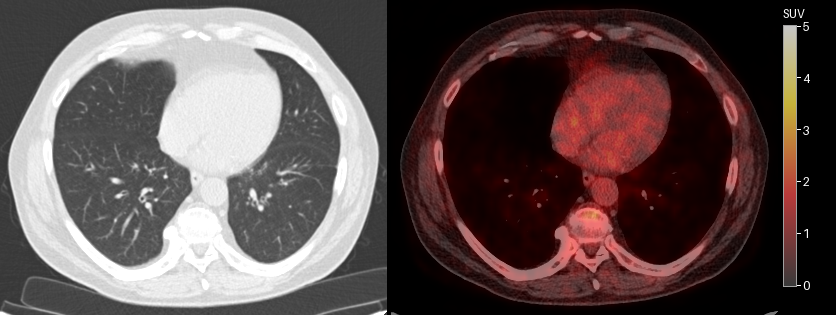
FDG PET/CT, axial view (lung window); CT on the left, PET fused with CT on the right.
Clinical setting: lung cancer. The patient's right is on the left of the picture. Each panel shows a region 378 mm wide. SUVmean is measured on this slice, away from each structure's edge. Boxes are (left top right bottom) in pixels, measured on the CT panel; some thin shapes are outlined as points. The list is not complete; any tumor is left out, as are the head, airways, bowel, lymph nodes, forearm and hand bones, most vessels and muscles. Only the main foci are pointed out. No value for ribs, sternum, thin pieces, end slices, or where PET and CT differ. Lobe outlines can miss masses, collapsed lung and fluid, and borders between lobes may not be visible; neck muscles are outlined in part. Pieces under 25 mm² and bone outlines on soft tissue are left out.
The slice passes through the chest.
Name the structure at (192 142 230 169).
Left atrium, mean SUV 1.6.
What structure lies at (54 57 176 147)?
Middle lobe of the right lung, mean SUV 0.1.
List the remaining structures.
Right paraspinal muscles: (151 265 198 292); mean SUV 0.7
Left ventricle: (207 81 275 160); mean SUV 1.3
Vertebrae (parts of three levels): (180 207 216 229) and (188 239 204 243) and (207 247 215 254) and (187 250 192 255) and (184 255 216 270) and (202 279 207 289)
Upper lobe of the left lung: (256 48 340 155); mean SUV 0.3
Lower lobe of the left lung: (227 144 338 263); mean SUV 0.4
Right atrium: (158 96 200 157); mean SUV 1.5
Right ribs: (53 81 69 106) and (43 141 52 173) and outline 68,224 76,228 99,255 125,270 143,270 162,259 170,249 166,235 169,232 181,240 182,251 172,266 161,274 124,280 96,263 77,243
Left paraspinal muscles: (208 264 252 289); mean SUV 0.7
Right ventricle: (181 67 250 130); mean SUV 1.4
Heart muscle: outline 254,74 267,74 279,84 284,99 283,113 268,149 254,161 236,166 231,161 257,146 270,128 276,107 273,86 266,80 253,82 207,137 204,128 230,91; mean SUV 1.0
Lower lobe of the right lung: (53 134 192 266); mean SUV 0.4
Left ribs: (305 57 315 70) and (333 98 346 124) and (334 159 346 193) and outline 220,235 238,255 259,265 281,264 305,248 309,249 280,274 256,274 237,269 223,255 217,246
Aorta: (200 178 227 206); mean SUV 1.4